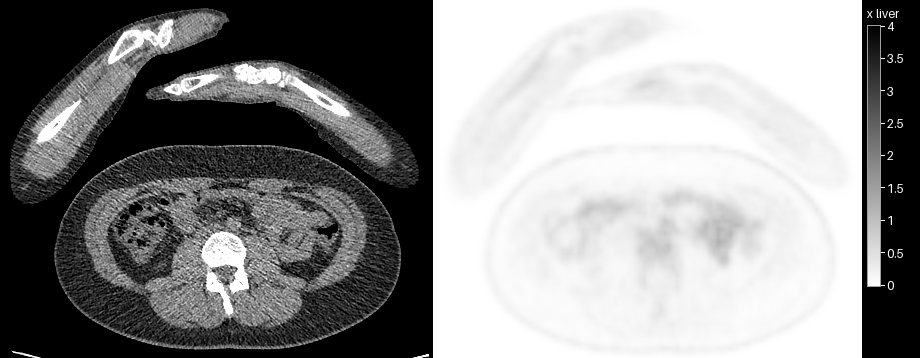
FDG PET/CT, transverse slice; left: CT; right: PET, darker meaning more uptake.
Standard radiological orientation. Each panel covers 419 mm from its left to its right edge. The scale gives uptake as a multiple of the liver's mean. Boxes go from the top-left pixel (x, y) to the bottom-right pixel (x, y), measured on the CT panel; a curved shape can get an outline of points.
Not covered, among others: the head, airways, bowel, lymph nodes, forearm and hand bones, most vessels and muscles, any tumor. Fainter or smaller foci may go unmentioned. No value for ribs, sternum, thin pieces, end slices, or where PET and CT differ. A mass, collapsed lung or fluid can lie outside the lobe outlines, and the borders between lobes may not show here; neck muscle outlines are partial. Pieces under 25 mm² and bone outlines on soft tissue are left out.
Abdominal level.
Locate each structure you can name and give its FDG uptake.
Right kidney: (156, 261) to (165, 270). Aorta at (226, 217) to (241, 230). Left deep back muscles, (236, 283) to (297, 325), mean uptake 0.1 times the liver's. The right deep back muscles are at (154, 286) to (221, 325), mean uptake 0.1 times the liver's. Left psoas (245, 236) to (278, 272): mean uptake 0.2 times the liver's. Right psoas (173, 236) to (201, 277): mean uptake 0.2 times the liver's. The vertebrae (parts of two levels) are at (202, 232) to (247, 288) and (207, 273) to (215, 288) and (230, 279) to (243, 291) and (211, 281) to (232, 314), mean uptake 0.7 times the liver's.